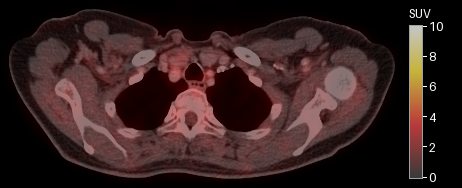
PET/CT with FDG, axial slice; PET fused with CT.
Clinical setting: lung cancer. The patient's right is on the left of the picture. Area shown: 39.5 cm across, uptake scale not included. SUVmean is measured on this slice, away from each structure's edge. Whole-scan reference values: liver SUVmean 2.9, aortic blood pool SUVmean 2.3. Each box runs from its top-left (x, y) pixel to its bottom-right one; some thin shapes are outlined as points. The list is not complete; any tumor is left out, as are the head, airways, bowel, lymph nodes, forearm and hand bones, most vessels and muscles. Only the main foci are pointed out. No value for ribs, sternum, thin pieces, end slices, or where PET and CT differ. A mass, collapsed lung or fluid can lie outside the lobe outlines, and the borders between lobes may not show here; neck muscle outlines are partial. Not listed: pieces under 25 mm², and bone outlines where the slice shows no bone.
The slice passes through the thoracic inlet.
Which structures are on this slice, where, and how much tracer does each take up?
| Structure | Location | Uptake |
|---|---|---|
| left upper lobe | (207, 68) to (269, 130) | SUVmean 0.7, well below the liver |
| right upper lobe | (117, 69) to (186, 128) | SUVmean 0.6, well below the liver |
| left thyroid lobe | (200, 53) to (216, 65) | - |
| right thyroid lobe | (179, 52) to (190, 64) | - |
| left deep back muscles | (193, 135) to (223, 156) | SUVmean 1.1 |
| right deep back muscles | (154, 132) to (184, 154) | SUVmean 1.1 |
| left clavicle | (234, 47) to (260, 67) | - |
| right clavicle | (132, 50) to (154, 67) | - |
| left humerus | (322, 66) to (356, 102) | SUVmean 0.7 |
| left scapula | outline (318, 88) (338, 103) (333, 109) (320, 111) (321, 129) (299, 153) (294, 154) (306, 141) (309, 129) (303, 123) (292, 125) | SUVmean 1.2 |
| right scapula | outline (63, 79) (74, 85) (83, 113) (101, 125) (113, 141) (87, 127) (84, 138) (93, 151) (85, 149) (71, 105) (55, 90) | SUVmean 1.4 |
| vertebrae (parts of two levels) | (174, 89) to (207, 110) and (159, 111) to (223, 138) | SUVmean 2.0 |
| right ribs | (130, 74) to (143, 84) and (107, 103) to (115, 116) and (165, 106) to (175, 121) and (119, 128) to (139, 136) | - |
| left ribs | (250, 77) to (261, 85) and (270, 105) to (280, 117) and (206, 107) to (224, 132) and (242, 129) to (269, 138) | - |